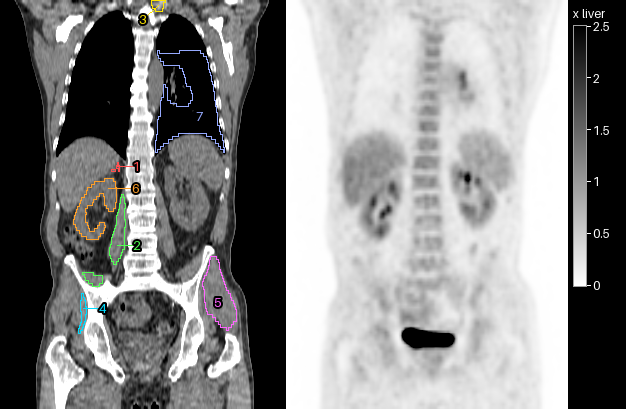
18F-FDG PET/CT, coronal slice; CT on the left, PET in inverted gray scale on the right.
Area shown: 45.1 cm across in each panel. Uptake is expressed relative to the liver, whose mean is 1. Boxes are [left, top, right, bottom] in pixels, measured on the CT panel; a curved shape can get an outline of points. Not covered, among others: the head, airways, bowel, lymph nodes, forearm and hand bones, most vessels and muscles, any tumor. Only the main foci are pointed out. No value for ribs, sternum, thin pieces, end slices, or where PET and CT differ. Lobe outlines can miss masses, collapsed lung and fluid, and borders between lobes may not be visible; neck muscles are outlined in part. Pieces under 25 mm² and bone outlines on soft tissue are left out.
The plane lies in the back part of the trunk.
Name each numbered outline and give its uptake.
1: right adrenal gland
2: right psoas and iliacus, mean uptake 0.3 times the liver's
3: left deep back muscles
4: right gluteus minimus
5: left gluteus medius, mean uptake 0.3 times the liver's
6: right kidney, mean uptake 1.2 times the liver's
7: left lower lobe, mean uptake 0.3 times the liver's
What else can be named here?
Urinary bladder: [119, 331, 162, 346]; peak above 2.5 times the liver's mean, the top of the scale
Left kidney: [164, 165, 208, 230]; mean uptake 1.0 times the liver's
Liver: [56, 137, 118, 211]; mean uptake on this slice 1.1 times the whole liver's mean
Right lower lobe: [57, 56, 132, 158]; mean uptake 0.3 times the liver's
Left upper lobe: [157, 16, 206, 55]; mean uptake 0.2 times the liver's
Right upper lobe: [73, 12, 132, 77]; mean uptake 0.2 times the liver's
Spleen: [168, 134, 223, 189]; mean uptake 0.8 times the liver's
Aorta: [149, 59, 163, 108]; mean uptake 0.7 times the liver's
Right deep back muscles: [130, 0, 143, 11]
Left gluteus maximus: [229, 322, 236, 330]
Right gluteus medius: [51, 265, 77, 336]; mean uptake 0.4 times the liver's
Left psoas: [156, 190, 173, 255]; mean uptake 0.3 times the liver's
Left iliacus: [181, 259, 198, 280]
Left ilium, acetabulum and ischium: outline 205,247 212,247 214,252 211,253 208,259 197,287 197,311 203,325 203,339 196,350 195,364 183,367 179,377 176,380 171,380 168,377 169,368 179,358 182,346 182,331 186,321 185,309 178,302 179,293 181,292 182,284 185,284 186,281 192,281 199,271; mean uptake 0.7 times the liver's
Right ilium, acetabulum and ischium: outline 65,256 73,256 78,274 90,287 102,287 103,284 106,284 105,296 107,305 102,312 102,324 108,340 111,358 123,372 124,380 122,383 114,380 111,372 106,371 105,367 100,367 99,364 96,364 94,353 86,346 84,328 89,314 86,293 73,274 70,265 65,264; mean uptake 0.7 times the liver's
Sacrum: [106, 275, 179, 299]; mean uptake 0.8 times the liver's
Left femur: [208, 334, 240, 377]; mean uptake 0.2 times the liver's
Right femur: [45, 337, 83, 408]; mean uptake 0.3 times the liver's
Left scapula: outline 217,16 222,16 222,40 225,44 230,44 231,47 232,74 230,74 223,52 220,34 209,24 209,19 216,19 and [224, 0, 240, 5]; mean uptake 0.4 times the liver's
Right scapula: [56, 12, 83, 43]; mean uptake 0.5 times the liver's
Vertebrae (parts of 16 levels): [127, 0, 130, 2] and [140, 6, 153, 15] and [133, 16, 143, 24] and [149, 16, 161, 24] and [136, 31, 153, 46] and [135, 47, 151, 61] and [134, 59, 148, 74] and [133, 72, 146, 86] and [133, 87, 146, 102] and [131, 103, 148, 118] and [129, 119, 152, 133] and [128, 134, 153, 152] and [127, 153, 152, 171] and [126, 172, 154, 189] and [127, 194, 155, 211] and [128, 212, 155, 230] and [127, 234, 156, 252] and [123, 256, 159, 274]; mean uptake 0.9 times the liver's
Right ribs: [125, 12, 130, 18] and [84, 22, 93, 33] and [133, 28, 135, 33] and [75, 44, 80, 52] and [70, 59, 74, 68] and [65, 75, 69, 83] and [62, 94, 66, 105] and [59, 116, 63, 124] and [53, 137, 57, 149] and [52, 172, 55, 180] and [56, 203, 58, 208]
Left ribs: [160, 16, 166, 21] and [196, 25, 203, 36] and [155, 28, 157, 33] and [207, 47, 211, 58] and [211, 62, 214, 71] and [214, 81, 218, 90] and [216, 97, 220, 108] and [220, 119, 223, 130] and [225, 140, 228, 149] and [226, 169, 228, 177] and [220, 194, 223, 199]
Increased uptake in or close to the left kidney lies at [179, 175, 184, 180]; peak above 2.5 times the liver's mean, the top of the scale. On PET there is increased uptake at [96, 212, 98, 214] and [101, 206, 102, 211], in or next to the right kidney (highest among them: peak uptake 2.2 times the liver's mean).
There is a focus of increased uptake in the chest, left of the midline (peak uptake 1.7 times the liver's mean), at [174, 72, 178, 86].